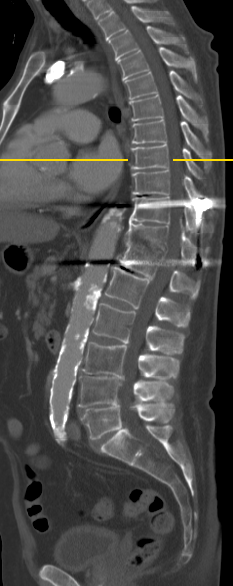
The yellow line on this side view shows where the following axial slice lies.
Level: T8.
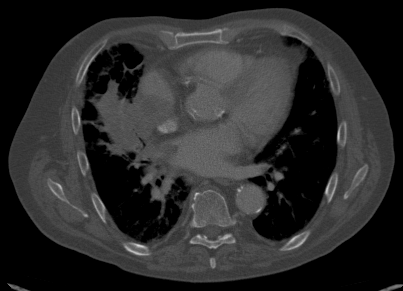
CT, axial slice, bone window.
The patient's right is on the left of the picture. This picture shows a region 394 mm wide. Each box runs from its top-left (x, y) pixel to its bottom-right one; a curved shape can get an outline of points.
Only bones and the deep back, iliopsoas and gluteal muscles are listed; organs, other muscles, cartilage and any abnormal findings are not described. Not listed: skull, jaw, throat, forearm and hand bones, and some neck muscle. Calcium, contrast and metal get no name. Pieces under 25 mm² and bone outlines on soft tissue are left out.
[{"structure": "part of T7", "location": "(210, 258) to (215, 267)"}, {"structure": "T8", "location": "(191, 190) to (232, 227) and (190, 235) to (235, 247)"}, {"structure": "left rib 4", "location": "(290, 33) to (310, 44)"}, {"structure": "left rib 5", "location": "(328, 65) to (340, 94)"}, {"structure": "left rib 6", "location": "(338, 121) to (346, 146)"}, {"structure": "left rib 7", "location": "(325, 173) to (337, 201)"}, {"structure": "left rib 8", "location": "(281, 232) to (309, 251)"}, {"structure": "right rib 4", "location": "(76, 40) to (106, 83)"}, {"structure": "right rib 5", "location": "(71, 107) to (80, 134)"}, {"structure": "right rib 6", "location": "(77, 151) to (87, 175)"}, {"structure": "right rib 7", "location": "(91, 193) to (104, 221)"}, {"structure": "right rib 8", "location": "(124, 242) to (149, 255)"}, {"structure": "sternum", "location": "(172, 29) to (223, 47)"}, {"structure": "left scapula", "location": "(344, 165) to (367, 197)"}, {"structure": "right scapula", "location": "(47, 180) to (86, 216)"}, {"structure": "left paraspinal muscles", "location": "(219, 247) to (264, 266)"}, {"structure": "right paraspinal muscles", "location": "(162, 247) to (207, 266)"}]